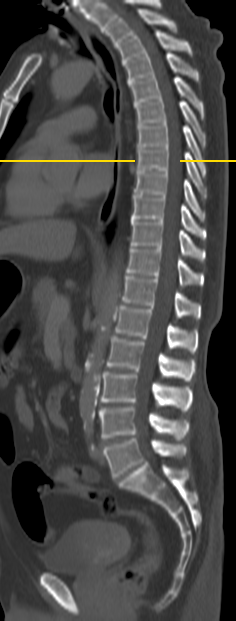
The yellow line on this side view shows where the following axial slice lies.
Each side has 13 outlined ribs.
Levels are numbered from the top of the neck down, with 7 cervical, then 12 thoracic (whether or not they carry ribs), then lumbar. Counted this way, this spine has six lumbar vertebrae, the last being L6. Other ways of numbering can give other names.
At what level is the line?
The line crosses the T8 vertebral body.
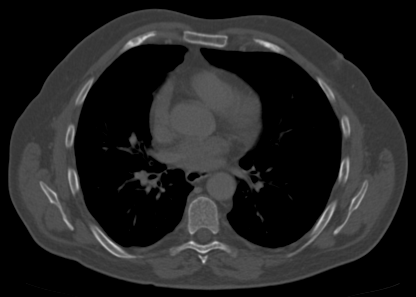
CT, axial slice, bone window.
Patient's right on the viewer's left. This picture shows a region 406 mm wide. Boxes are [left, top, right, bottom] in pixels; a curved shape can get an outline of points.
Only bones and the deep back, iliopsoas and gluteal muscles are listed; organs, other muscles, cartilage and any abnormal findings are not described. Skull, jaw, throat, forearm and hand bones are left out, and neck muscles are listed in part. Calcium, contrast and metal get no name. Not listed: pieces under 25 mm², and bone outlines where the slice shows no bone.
The part of T7 is at [197, 255, 206, 262]. The T8 vertebra is at [188, 197, 218, 234] and [170, 241, 236, 256]. Left 4th rib at [262, 41, 285, 52]. Left 5th rib at [318, 78, 334, 102]. Left 6th rib at [341, 116, 349, 137]. Left 7th rib: [338, 158, 348, 183]. The left 8th rib is at outline 333,203 334,209 328,222 314,239 300,251 287,255 300,249 310,239 310,235 321,216 327,207. Right 4th rib at [121, 36, 145, 52]. The right 5th rib is at [75, 79, 92, 105]. Right 6th rib: [65, 126, 74, 148]. Right 7th rib: [69, 169, 78, 195]. Right 8th rib at outline 92,226 97,227 116,246 137,257 119,257 110,252 99,242. Sternum: [183, 30, 228, 47]. Left scapula at outline 365,181 367,182 367,188 360,203 350,214 345,224 334,233 347,217 351,201. Right scapula at outline 40,182 43,182 56,194 72,228 66,224 58,207 48,199 40,186. The left deep back muscles are at [209, 253, 254, 271]. Right deep back muscles: [155, 252, 197, 271].